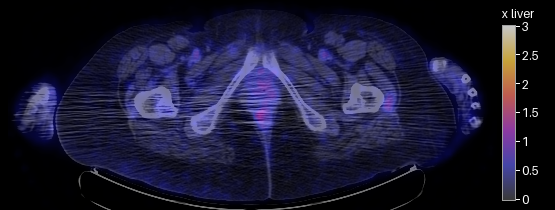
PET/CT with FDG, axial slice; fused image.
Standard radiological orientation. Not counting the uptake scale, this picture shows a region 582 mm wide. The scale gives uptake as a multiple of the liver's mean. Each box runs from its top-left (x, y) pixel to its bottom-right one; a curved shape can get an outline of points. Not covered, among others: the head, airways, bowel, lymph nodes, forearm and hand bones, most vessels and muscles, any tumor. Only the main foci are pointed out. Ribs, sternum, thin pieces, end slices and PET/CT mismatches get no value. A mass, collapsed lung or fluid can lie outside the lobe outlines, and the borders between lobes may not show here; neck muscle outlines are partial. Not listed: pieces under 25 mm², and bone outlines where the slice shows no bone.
Pelvic level.
The left gluteus maximus is at (315, 118) to (397, 159), mean uptake 0.2 times the liver's. Right gluteus maximus, (135, 123) to (231, 162), mean uptake 0.2 times the liver's. Left iliopsoas at (347, 78) to (352, 83). The right iliopsoas is at (165, 72) to (176, 88). The left ischium and pubic bone are at outline (265, 53) (273, 55) (279, 69) (303, 102) (323, 117) (324, 131) (314, 131) (304, 122) (283, 83) (263, 66) (262, 55), mean uptake 0.3 times the liver's. Right ischium and pubic bone outline (250, 52) (258, 57) (257, 62) (239, 81) (222, 106) (213, 128) (206, 134) (197, 134) (191, 127) (191, 118) (218, 102): mean uptake 0.4 times the liver's. The left femur is at (343, 83) to (383, 113), mean uptake 0.2 times the liver's. Right femur, (134, 86) to (176, 118), mean uptake 0.4 times the liver's.